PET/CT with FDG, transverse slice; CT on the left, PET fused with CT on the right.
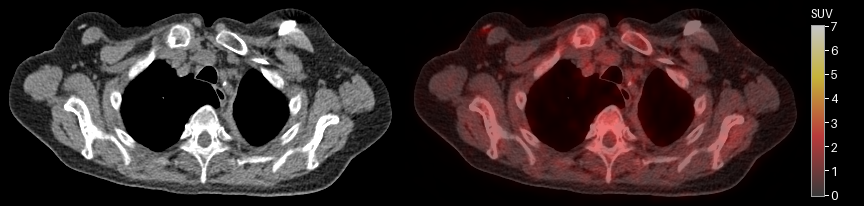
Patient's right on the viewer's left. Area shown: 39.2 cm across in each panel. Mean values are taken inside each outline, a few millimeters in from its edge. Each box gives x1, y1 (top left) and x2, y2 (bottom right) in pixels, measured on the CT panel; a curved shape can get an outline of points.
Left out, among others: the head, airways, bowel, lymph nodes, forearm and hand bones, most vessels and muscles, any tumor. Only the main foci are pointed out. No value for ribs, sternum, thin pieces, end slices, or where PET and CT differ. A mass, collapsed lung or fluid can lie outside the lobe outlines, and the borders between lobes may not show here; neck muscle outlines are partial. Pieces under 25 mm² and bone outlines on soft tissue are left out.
Lower neck and top of the chest.
The left upper lobe is at x1=234 y1=72 x2=287 y2=143, SUVmean 0.5. The right upper lobe is at x1=123 y1=61 x2=217 y2=149, SUVmean 0.5. Left deep back muscles, x1=209 y1=153 x2=237 y2=175, SUVmean 1.2. Right deep back muscles, x1=172 y1=152 x2=199 y2=175, SUVmean 1.1. The left clavicle is at x1=220 y1=32 x2=247 y2=55, SUVmean 1.7. The right clavicle is at x1=166 y1=25 x2=190 y2=46, SUVmean 2.1. The left scapula is at outline 325,114 336,116 338,121 328,125 323,132 314,153 318,164 312,169 307,168 306,153 296,150 276,168 276,163 287,150 305,145 318,119, SUVmean 1.5. Right scapula, outline 71,96 80,98 98,128 112,135 126,149 129,156 125,160 117,145 108,138 92,141 90,158 82,153 85,142 78,117 64,108, SUVmean 1.6. The vertebrae (parts of two levels) are at x1=191 y1=105 x2=218 y2=130 and outline 194,132 199,132 196,143 203,149 212,143 211,132 216,133 220,144 230,147 215,152 208,159 203,181 203,167 197,156 180,148, SUVmean 2.2. Right ribs at x1=129 y1=53 x2=153 y2=78 and x1=110 y1=92 x2=120 y2=109 and x1=182 y1=125 x2=190 y2=137 and x1=117 y1=130 x2=134 y2=146. Left ribs at x1=261 y1=70 x2=282 y2=87 and x1=289 y1=98 x2=299 y2=114 and x1=281 y1=124 x2=297 y2=143 and x1=220 y1=128 x2=229 y2=138 and x1=249 y1=158 x2=270 y2=161.